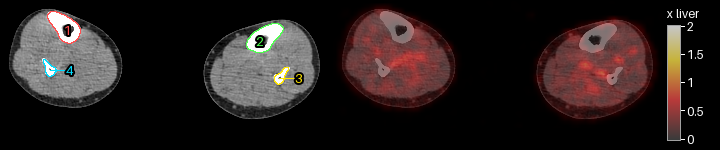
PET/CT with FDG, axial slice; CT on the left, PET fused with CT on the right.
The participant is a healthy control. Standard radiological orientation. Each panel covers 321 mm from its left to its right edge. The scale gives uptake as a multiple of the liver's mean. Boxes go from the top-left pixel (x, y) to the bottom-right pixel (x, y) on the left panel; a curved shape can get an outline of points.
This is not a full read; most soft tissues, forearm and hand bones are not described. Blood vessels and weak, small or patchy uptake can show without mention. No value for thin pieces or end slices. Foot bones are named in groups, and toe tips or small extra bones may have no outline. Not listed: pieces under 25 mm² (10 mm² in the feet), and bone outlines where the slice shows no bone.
Lower legs.
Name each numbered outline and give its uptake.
1: right tibia, mean uptake 0.1 times the liver's
2: left tibia, mean uptake 0.1 times the liver's
3: left fibula
4: right fibula